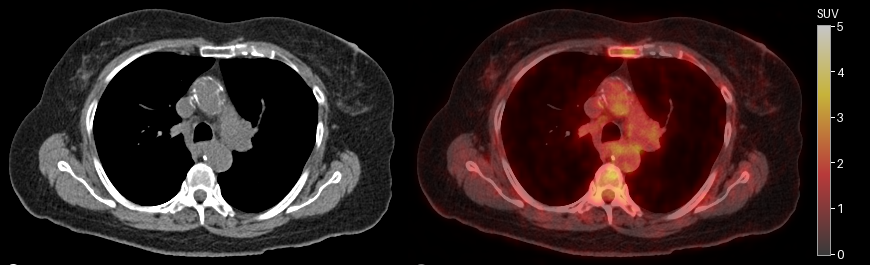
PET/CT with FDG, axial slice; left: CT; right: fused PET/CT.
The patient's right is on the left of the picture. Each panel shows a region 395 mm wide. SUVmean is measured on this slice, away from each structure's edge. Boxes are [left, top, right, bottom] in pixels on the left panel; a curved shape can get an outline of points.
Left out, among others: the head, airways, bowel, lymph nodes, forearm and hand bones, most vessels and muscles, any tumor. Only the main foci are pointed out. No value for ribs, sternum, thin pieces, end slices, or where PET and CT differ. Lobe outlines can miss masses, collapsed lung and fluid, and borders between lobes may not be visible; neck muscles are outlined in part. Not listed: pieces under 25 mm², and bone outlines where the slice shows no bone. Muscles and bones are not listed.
The slice passes through the chest.
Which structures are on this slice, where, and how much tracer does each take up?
The lower lobe of the left lung is at [218, 153, 299, 212], mean SUV 0.6. The lower lobe of the right lung is at outline 191,164 176,193 170,198 159,204 132,201 134,197 165,184. Upper lobe of the left lung, [221, 59, 316, 173], mean SUV 0.5. The upper lobe of the right lung is at [94, 53, 213, 198], mean SUV 0.5. The aorta is at [192, 77, 220, 113] and [205, 142, 231, 170], mean SUV 2.1. Pulmonary artery [220, 107, 248, 150]: mean SUV 1.9.